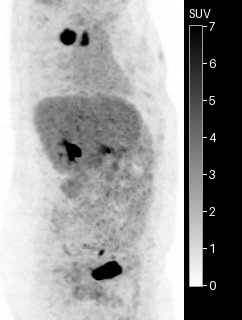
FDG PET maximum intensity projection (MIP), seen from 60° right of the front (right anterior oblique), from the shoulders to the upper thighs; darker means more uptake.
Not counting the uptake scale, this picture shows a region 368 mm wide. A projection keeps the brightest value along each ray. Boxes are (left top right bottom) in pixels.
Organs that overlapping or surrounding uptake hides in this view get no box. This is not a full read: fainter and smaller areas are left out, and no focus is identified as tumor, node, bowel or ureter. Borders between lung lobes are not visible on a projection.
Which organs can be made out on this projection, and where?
Liver (32 95 149 176): around SUV 3.5 as projected. Right kidney, (49 122 87 174), peak above the display maximum of SUV 7. Left kidney (84 122 132 174): peak above the display maximum of SUV 7. The bladder is at (89 254 124 281), peak above the display maximum of SUV 7.
There is a focus of increased uptake in the right lung field, in or next to the upper lobe of the right lung (peak above the display maximum of SUV 7), at (59 29 76 45). There is a focus of increased uptake in the chest, near the midline (peak above the display maximum of SUV 7), at (78 31 90 47). A focus of increased uptake lies over the liver, at (97 144 107 156); SUV up to 6.4 here.